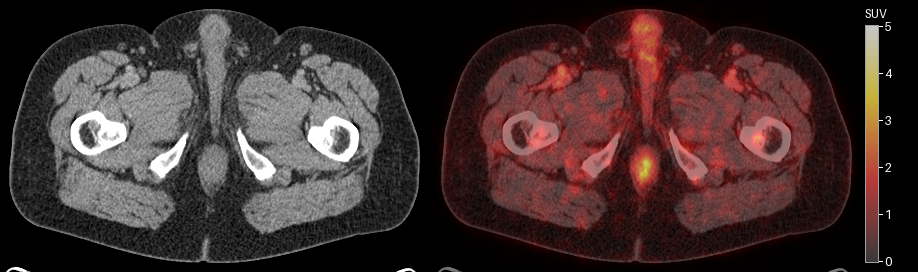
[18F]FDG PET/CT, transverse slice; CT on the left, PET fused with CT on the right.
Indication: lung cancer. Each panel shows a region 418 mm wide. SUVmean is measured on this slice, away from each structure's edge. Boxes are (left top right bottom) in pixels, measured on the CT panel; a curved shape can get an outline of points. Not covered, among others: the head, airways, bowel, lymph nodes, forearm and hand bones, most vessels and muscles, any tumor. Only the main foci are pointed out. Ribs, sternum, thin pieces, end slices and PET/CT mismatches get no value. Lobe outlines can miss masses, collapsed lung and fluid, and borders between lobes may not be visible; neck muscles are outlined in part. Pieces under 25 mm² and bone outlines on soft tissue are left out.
The slice passes through the pelvis.
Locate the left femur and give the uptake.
At (308 116 358 161); mean SUV 1.0.
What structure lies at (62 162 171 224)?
Right gluteus maximus, mean SUV 0.7.
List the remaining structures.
Right ischiopubic ramus and ischium: outline 186,133 177,163 163,177 159,177 150,167 152,161 159,154 171,150; mean SUV 1.0
Left gluteus maximus: (249 174 362 230); mean SUV 0.7
Right femur: (70 111 126 155); mean SUV 0.9
Left ischiopubic ramus and ischium: outline 238,130 256,153 271,162 274,167 271,177 259,180 250,169 239,146; mean SUV 1.0
Right iliopsoas muscle: (104 98 115 112)
Left iliopsoas muscle: (313 99 331 115)